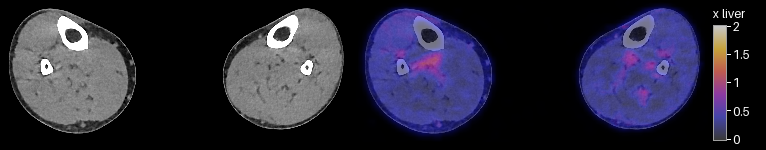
[18F]FDG PET/CT, transverse slice; CT on the left, PET fused with CT on the right.
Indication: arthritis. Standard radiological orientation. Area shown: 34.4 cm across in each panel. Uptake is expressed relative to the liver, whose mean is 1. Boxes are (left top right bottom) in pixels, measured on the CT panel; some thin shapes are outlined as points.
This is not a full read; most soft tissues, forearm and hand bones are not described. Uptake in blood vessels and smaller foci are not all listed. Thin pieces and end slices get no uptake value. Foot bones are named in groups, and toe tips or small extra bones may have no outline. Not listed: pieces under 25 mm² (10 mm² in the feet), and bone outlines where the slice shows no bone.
Lower legs.
Left fibula: (302 59 313 75). Right fibula at (41 59 52 75). The left tibia is at (267 14 298 49), about 0.1 x liver. The right tibia is at (58 16 87 50), about 0.1 x liver.